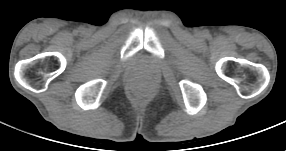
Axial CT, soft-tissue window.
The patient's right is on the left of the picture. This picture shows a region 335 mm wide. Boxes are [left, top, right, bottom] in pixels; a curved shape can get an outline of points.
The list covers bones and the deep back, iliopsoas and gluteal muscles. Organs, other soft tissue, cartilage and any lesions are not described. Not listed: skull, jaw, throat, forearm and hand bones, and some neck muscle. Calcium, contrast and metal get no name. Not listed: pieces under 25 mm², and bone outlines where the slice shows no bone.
Pelvic level.
Anatomy:
Left ischium: [180, 80, 206, 114]
Left pubic bone: [144, 27, 163, 58]
Right ischium: [75, 79, 105, 109]
Right pubic bone: [121, 28, 142, 59]
Left femur: [215, 56, 269, 98]
Right femur: [14, 51, 66, 92]
Left gluteus maximus: [158, 100, 243, 138]
Right gluteus maximus: [41, 95, 121, 136]
Left iliopsoas: [212, 36, 232, 51]
Right iliopsoas: [52, 31, 72, 49]